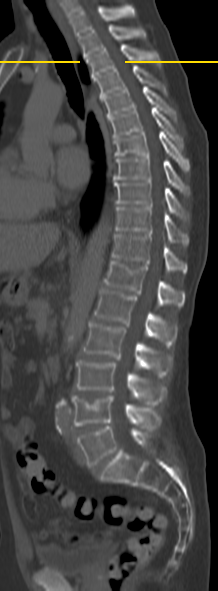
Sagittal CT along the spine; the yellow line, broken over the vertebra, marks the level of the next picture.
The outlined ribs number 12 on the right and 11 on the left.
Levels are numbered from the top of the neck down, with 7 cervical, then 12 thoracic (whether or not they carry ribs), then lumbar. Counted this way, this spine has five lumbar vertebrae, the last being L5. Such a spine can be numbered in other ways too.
The line runs through the body of T3.
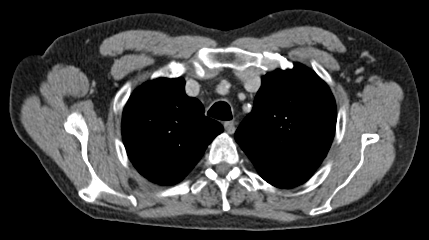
CT, axial slice, soft-tissue window.
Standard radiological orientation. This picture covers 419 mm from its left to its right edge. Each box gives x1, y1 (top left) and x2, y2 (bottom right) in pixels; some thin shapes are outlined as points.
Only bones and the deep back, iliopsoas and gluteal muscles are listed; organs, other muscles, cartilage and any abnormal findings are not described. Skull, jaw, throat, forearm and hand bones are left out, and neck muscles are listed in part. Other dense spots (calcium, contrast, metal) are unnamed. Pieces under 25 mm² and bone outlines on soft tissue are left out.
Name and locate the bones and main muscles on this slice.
T3 at x1=208 y1=134 x2=238 y2=164 and x1=207 y1=175 x2=229 y2=210. Part of T4: x1=239 y1=178 x2=255 y2=190 and x1=192 y1=180 x2=204 y2=191 and x1=227 y1=168 x2=240 y2=177 and x1=205 y1=169 x2=215 y2=176. Left rib 1: x1=265 y1=54 x2=292 y2=68. The left rib 2 is at x1=312 y1=61 x2=331 y2=84. Left rib 3: x1=336 y1=109 x2=344 y2=142. Left rib 4: outline 327,165 329,165 328,173 320,184 304,193 295,194 304,188 305,183 313,175 and x1=245 y1=170 x2=274 y2=191. Right rib 1: x1=151 y1=63 x2=183 y2=78. The right rib 2 is at x1=113 y1=85 x2=129 y2=111. The right rib 3 is at x1=116 y1=140 x2=126 y2=167. Right rib 4 at x1=162 y1=183 x2=188 y2=194. Sternum at x1=198 y1=48 x2=258 y2=69. Right clavicle at x1=193 y1=61 x2=203 y2=75. The left scapula is at outline 365,133 376,134 378,138 365,146 362,163 347,183 332,196 331,209 309,213 312,209 322,206 357,166 361,158 361,137. Right scapula: outline 73,113 80,114 86,124 86,153 94,172 112,190 124,196 104,191 87,200 80,195 80,190 89,184 91,178 79,140 64,128 65,121 and x1=127 y1=195 x2=136 y2=205. Left paraspinal muscles: x1=228 y1=185 x2=258 y2=205. Right paraspinal muscles at x1=187 y1=183 x2=218 y2=207.